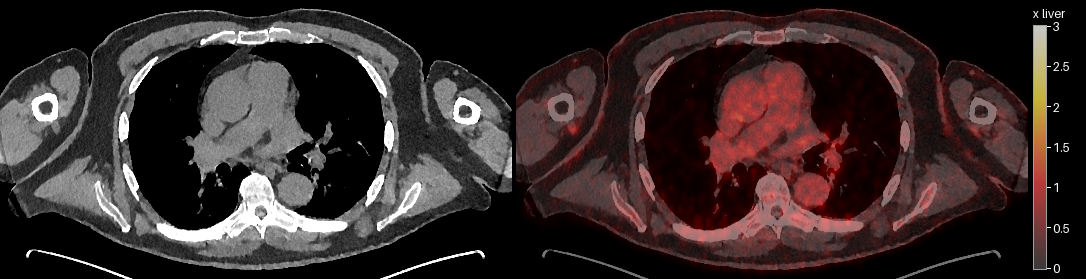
[18F]FDG PET/CT, axial slice; CT on the left, PET fused with CT on the right.
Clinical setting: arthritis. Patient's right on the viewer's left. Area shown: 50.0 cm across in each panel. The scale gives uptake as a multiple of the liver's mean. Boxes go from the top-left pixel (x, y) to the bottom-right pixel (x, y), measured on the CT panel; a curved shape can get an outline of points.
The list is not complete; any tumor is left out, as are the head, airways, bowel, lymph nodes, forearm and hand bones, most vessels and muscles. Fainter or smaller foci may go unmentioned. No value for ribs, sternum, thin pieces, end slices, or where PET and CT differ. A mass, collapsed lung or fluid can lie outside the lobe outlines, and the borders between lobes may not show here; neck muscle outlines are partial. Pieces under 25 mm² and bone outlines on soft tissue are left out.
Thoracic level.
Left lower lobe, (288, 161) to (372, 218), mean uptake 0.2 times the liver's. Right lower lobe, (159, 165) to (248, 229), mean uptake 0.3 times the liver's. The right middle lobe is at (144, 109) to (198, 172). Left upper lobe, (252, 43) to (384, 180), mean uptake 0.1 times the liver's. Right upper lobe, outline (215, 44) (232, 44) (235, 49) (203, 76) (195, 108) (171, 120) (152, 121) (143, 129) (143, 138) (159, 161) (191, 173) (174, 185) (168, 203) (158, 214) (138, 186) (130, 157) (129, 119) (136, 89) (147, 72) (163, 59) (181, 50), mean uptake 0.1 times the liver's. The aorta is at (207, 78) to (248, 121) and (278, 173) to (312, 206), mean uptake 0.8 times the liver's. Pulmonary artery, outline (257, 65) (279, 67) (287, 74) (287, 86) (276, 115) (233, 155) (214, 166) (201, 166) (201, 153) (251, 115) (249, 74) and (315, 154) to (322, 164), mean uptake 0.8 times the liver's. Left deep back muscles, (268, 227) to (307, 246), mean uptake 0.3 times the liver's. Right deep back muscles, (218, 228) to (257, 249), mean uptake 0.5 times the liver's. Left humerus, (453, 98) to (479, 124), mean uptake 0.2 times the liver's. The right humerus is at (32, 92) to (57, 121), mean uptake 0.2 times the liver's. Left scapula, outline (416, 182) (420, 182) (421, 187) (415, 203) (378, 229) (379, 222) (389, 218) (398, 210) (408, 190), mean uptake 0.6 times the liver's. Right scapula: outline (96, 182) (99, 182) (106, 200) (119, 210) (129, 225) (128, 230) (121, 229) (116, 219) (101, 207) (96, 198). Sternum at (236, 30) to (269, 44). The vertebrae (parts of two levels) are at outline (252, 175) (263, 176) (269, 182) (274, 193) (272, 209) (297, 227) (294, 232) (270, 223) (249, 224) (232, 237) (227, 234) (232, 225) (247, 215) (241, 187) (242, 182) and (258, 227) to (264, 237), mean uptake 0.6 times the liver's. Right ribs at (129, 56) to (157, 92) and (118, 113) to (128, 141) and (123, 163) to (137, 199) and outline (242, 203) (245, 214) (219, 238) (196, 241) (171, 238) (157, 227) (160, 224) (184, 231) (207, 230) (232, 215). Left ribs: (357, 56) to (385, 95) and (385, 120) to (393, 149) and (366, 174) to (384, 206) and outline (276, 201) (299, 216) (324, 222) (336, 220) (345, 222) (347, 226) (340, 230) (305, 230) (279, 214) (275, 209).